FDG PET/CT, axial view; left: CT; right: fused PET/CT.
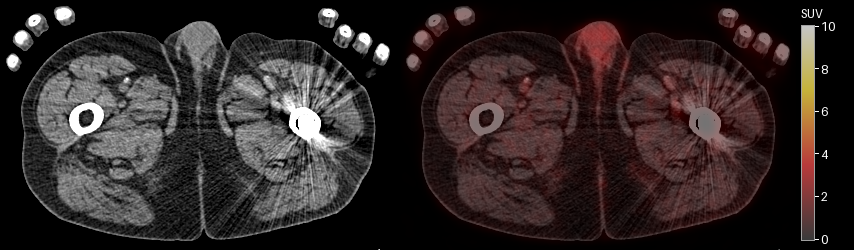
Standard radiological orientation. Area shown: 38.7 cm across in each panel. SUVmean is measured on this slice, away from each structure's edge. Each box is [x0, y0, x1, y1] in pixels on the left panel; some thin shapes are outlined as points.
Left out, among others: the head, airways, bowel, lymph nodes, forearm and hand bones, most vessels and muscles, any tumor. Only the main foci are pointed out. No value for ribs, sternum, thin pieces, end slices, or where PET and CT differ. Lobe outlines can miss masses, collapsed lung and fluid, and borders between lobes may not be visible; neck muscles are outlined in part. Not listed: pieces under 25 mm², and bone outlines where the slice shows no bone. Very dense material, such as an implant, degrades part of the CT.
Upper thighs.
Left gluteus maximus [264, 162, 332, 212]: SUVmean about 0.8. Right gluteus maximus, [59, 162, 145, 219], SUVmean about 0.6. Left femur, [289, 106, 320, 140], SUVmean about 0.3. Right femur [69, 102, 103, 135]: SUVmean about 0.5.